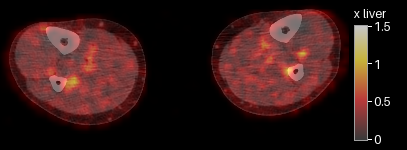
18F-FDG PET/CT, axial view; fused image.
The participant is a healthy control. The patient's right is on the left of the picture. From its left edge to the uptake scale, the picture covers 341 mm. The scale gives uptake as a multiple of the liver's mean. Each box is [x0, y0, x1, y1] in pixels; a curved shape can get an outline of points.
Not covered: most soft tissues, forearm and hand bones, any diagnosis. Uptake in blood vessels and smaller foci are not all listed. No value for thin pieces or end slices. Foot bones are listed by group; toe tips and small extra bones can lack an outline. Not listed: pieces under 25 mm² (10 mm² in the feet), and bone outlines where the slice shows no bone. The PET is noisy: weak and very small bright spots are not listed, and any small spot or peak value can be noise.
The slice passes through the lower legs.
Anatomy and uptake:
- Left fibula: [288, 63, 303, 80]
- Right fibula: [49, 75, 66, 91]
- Left tibia: [269, 13, 301, 42]; mean uptake 0.1 times the liver's
- Right tibia: [46, 26, 79, 54]; mean uptake 0.2 times the liver's